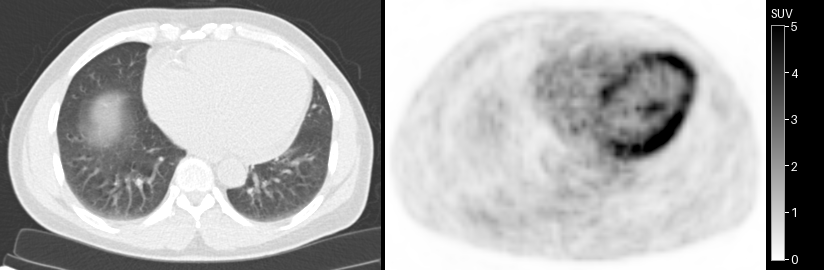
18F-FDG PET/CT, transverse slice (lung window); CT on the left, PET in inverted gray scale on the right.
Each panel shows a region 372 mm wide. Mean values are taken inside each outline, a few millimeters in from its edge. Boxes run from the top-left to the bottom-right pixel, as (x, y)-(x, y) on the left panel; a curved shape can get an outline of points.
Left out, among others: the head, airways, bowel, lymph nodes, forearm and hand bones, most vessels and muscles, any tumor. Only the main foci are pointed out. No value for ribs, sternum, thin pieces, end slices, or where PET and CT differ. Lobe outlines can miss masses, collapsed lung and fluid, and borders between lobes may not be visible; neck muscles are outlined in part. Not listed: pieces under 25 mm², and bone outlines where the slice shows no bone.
Thoracic level.
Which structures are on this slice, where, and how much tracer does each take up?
| Structure | Location | Uptake |
|---|---|---|
| left lower lobe | (227, 129)-(331, 222) | SUVmean 0.7 |
| right lower lobe | (56, 101)-(184, 220) | SUVmean 0.7 |
| right middle lobe | (59, 41)-(149, 118) | SUVmean 0.6 |
| left upper lobe | (299, 79)-(332, 131) | SUVmean 0.5 |
| myocardium | outline (276, 55) (300, 62) (309, 82) (306, 105) (277, 151) (266, 157) (248, 157) (239, 146) (255, 146) (269, 141) (292, 114) (301, 86) (295, 70) (284, 63) (267, 66) (242, 81) (210, 111) (207, 101) (228, 76) (250, 62) | SUVmean 4.5 |
| left atrium | (181, 116)-(238, 149) | SUVmean 2.5 |
| right atrium | (144, 67)-(204, 128) | SUVmean 1.9 |
| left ventricle | (211, 64)-(300, 145) | SUVmean 2.5 |
| right ventricle | (176, 42)-(275, 100) | SUVmean 2.0 |
| aorta | (218, 159)-(246, 186) | SUVmean 1.7 |
| left deep back muscles | (202, 212)-(250, 245) | SUVmean 0.9 |
| right deep back muscles | (141, 212)-(192, 243) | SUVmean 0.9 |
| sternum | (181, 29)-(204, 38) | - |
| vertebrae (parts of two levels) | (178, 195)-(187, 203) and (202, 195)-(214, 203) and (178, 203)-(214, 218) | - |
| right ribs | outline (118, 35) (120, 35) (120, 40) (114, 41) (93, 55) (72, 75) (68, 74) (71, 67) (88, 50) and (48, 106)-(58, 132) and (54, 155)-(63, 185) and outline (173, 186) (177, 194) (166, 215) (146, 224) (146, 221) (168, 199) and outline (74, 207) (101, 219) (105, 224) (118, 231) (105, 231) (91, 225) (78, 214) | - |
| left ribs | (275, 38)-(303, 60) and (327, 89)-(338, 120) and (328, 142)-(337, 174) and outline (215, 188) (217, 188) (225, 202) (247, 221) (248, 225) (239, 222) (223, 210) (214, 196) (213, 191) and outline (316, 198) (321, 198) (321, 200) (311, 214) (289, 228) (279, 229) (291, 223) (293, 218) | - |